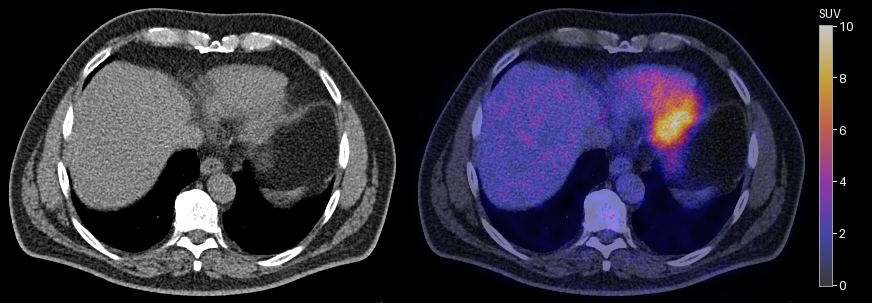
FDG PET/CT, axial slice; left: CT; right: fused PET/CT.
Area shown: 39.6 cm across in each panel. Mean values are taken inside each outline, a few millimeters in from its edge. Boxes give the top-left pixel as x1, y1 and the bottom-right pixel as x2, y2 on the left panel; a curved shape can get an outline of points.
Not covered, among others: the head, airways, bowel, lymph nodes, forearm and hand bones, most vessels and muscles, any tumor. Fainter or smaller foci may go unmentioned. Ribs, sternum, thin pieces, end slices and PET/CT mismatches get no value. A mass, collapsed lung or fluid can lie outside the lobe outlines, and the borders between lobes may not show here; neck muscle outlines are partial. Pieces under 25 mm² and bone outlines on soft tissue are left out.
Level of the lung bases and upper abdomen.
| Structure | Location | Uptake |
|---|---|---|
| liver | x1=68 y1=61 x2=190 y2=208 | SUVmean about 2.2 |
| left lower lobe | x1=223 y1=163 x2=332 y2=254 | SUVmean about 0.8, well below the liver |
| right lower lobe | outline 185,151 193,151 198,160 198,174 176,195 170,227 158,242 144,250 120,250 100,240 86,227 75,208 72,194 86,208 95,211 118,212 131,208 156,188 171,158 | SUVmean about 0.7, well below the liver |
| spleen | x1=271 y1=187 x2=301 y2=199 | - |
| myocardium | x1=242 y1=91 x2=287 y2=142 | SUVmean about 8.8, well above the liver |
| right ventricle | x1=200 y1=66 x2=285 y2=117 | SUVmean about 3.4, above the liver |
| aorta | x1=208 y1=174 x2=236 y2=203 | SUVmean about 1.8, below the liver |
| inferior vena cava | x1=172 y1=124 x2=202 y2=148 | SUVmean about 1.3, below the liver |
| left deep back muscles | x1=203 y1=251 x2=248 y2=274 | SUVmean about 0.8 |
| right deep back muscles | x1=142 y1=249 x2=191 y2=271 | SUVmean about 0.7 |
| sternum | x1=199 y1=38 x2=230 y2=52 | - |
| vertebrae (parts of two levels) | x1=176 y1=191 x2=216 y2=233 and x1=177 y1=240 x2=216 y2=256 and x1=194 y1=261 x2=199 y2=270 | SUVmean about 1.9 |
| right ribs | x1=83 y1=49 x2=108 y2=76 and x1=63 y1=109 x2=71 y2=139 and x1=59 y1=163 x2=68 y2=197 and outline 74,220 98,241 109,254 116,255 119,259 114,259 97,250 77,230 and x1=166 y1=225 x2=180 y2=245 | - |
| left ribs | x1=320 y1=71 x2=339 y2=103 and x1=339 y1=135 x2=347 y2=168 and x1=323 y1=191 x2=338 y2=223 and x1=215 y1=228 x2=225 y2=246 and x1=259 y1=248 x2=299 y2=265 | - |